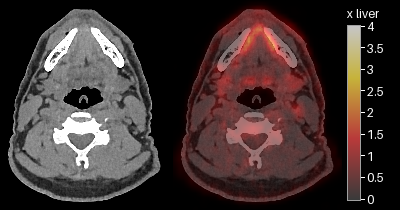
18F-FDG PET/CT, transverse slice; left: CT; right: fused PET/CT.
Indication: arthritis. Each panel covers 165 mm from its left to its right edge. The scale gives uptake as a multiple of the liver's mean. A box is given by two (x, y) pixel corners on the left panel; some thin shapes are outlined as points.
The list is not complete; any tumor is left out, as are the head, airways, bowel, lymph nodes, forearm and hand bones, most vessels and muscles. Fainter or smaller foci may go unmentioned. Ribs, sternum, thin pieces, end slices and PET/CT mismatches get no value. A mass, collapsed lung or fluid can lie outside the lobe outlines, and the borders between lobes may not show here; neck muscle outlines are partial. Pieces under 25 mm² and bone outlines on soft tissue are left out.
Level of the middle cervical spine.
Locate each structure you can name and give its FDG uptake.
Outlined structures:
- Left deep back muscles (part): (93, 156)-(101, 165)
- Cervical vertebra: (52, 118)-(109, 167); mean uptake 0.7 times the liver's
There is a focus of increased uptake at the level of the middle of the neck, over 4 cm in front of the spine, near the midline (peak uptake 2.1 times the liver's mean), at (68, 24)-(104, 52).